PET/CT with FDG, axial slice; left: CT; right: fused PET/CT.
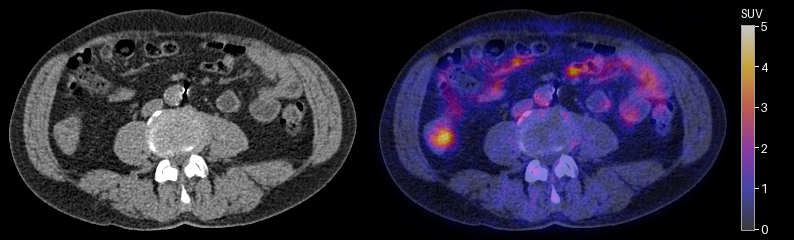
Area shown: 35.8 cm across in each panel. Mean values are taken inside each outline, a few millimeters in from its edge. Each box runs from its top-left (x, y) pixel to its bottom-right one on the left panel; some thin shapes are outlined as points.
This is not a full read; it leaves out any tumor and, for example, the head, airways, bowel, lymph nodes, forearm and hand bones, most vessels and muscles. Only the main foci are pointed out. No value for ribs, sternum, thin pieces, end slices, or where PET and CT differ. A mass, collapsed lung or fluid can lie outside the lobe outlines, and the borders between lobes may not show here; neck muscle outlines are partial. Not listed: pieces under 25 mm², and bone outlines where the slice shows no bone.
The slice passes through the abdomen.
On this slice:
- Aorta: (163, 86) to (183, 105); SUVmean 1.6
- Inferior vena cava: (141, 99) to (162, 115)
- Left deep back muscles: (192, 170) to (259, 215); SUVmean 0.7
- Right deep back muscles: (112, 181) to (179, 219); SUVmean 0.9
- Left psoas: (209, 116) to (245, 155); SUVmean 0.8
- Right psoas: (117, 123) to (148, 165); SUVmean 0.8
- Vertebrae (parts of two levels): (190, 155) to (208, 177) and (155, 159) to (168, 182) and (186, 163) to (199, 175) and (163, 167) to (176, 180) and (181, 190) to (188, 202)
There is increased uptake outside the named organs at (70, 134) to (79, 140) (peak SUV 4.3 in this picture).